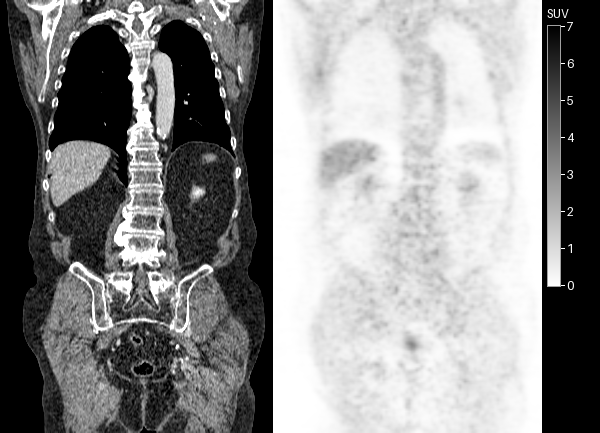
FDG PET/CT, coronal slice; left: CT; right: PET, darker meaning more uptake.
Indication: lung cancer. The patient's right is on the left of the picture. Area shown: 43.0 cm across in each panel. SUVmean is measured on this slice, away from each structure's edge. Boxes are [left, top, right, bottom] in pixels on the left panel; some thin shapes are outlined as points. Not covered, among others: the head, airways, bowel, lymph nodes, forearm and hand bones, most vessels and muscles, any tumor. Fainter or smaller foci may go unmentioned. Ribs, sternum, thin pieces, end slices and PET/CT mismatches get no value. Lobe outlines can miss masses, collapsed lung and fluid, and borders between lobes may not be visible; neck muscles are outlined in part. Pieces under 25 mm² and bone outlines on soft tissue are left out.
The plane lies in the back part of the trunk.
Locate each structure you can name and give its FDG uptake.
Left kidney at [192, 186, 204, 198]. Liver [50, 141, 110, 205]: SUVmean about 1.6. Left lower lobe, [173, 69, 233, 155], SUVmean about 0.2. Right lower lobe, [49, 43, 130, 185], SUVmean about 0.3. The left upper lobe is at [159, 21, 213, 76], SUVmean about 0.3. Right upper lobe [68, 26, 117, 59]: SUVmean about 0.4. The spleen is at [203, 154, 215, 160]. Aorta, [152, 52, 175, 140], SUVmean about 1.3. The left deep back muscles are at [143, 0, 153, 6]. Right deep back muscles: [115, 0, 128, 8]. The left gluteus maximus is at [178, 326, 246, 432], SUVmean about 0.6. The right gluteus maximus is at [42, 324, 116, 432], SUVmean about 0.8. Left gluteus medius [190, 277, 223, 340]: SUVmean about 0.8. The right gluteus medius is at [49, 272, 89, 331], SUVmean about 0.9. The left psoas is at [164, 212, 175, 261], SUVmean about 1.0. Right psoas outline 118,208 119,215 116,226 112,231 112,260 108,265 105,244 113,217: SUVmean about 0.9. Left ilium, outline 203,264 208,264 212,271 198,278 189,289 187,294 187,325 183,331 176,331 172,329 172,324 174,306 178,299 178,283 183,277 189,276, SUVmean about 1.1. Right ilium, outline 71,262 80,262 90,274 101,279 105,312 110,322 109,327 106,329 95,331 92,323 92,292 86,282 73,275 68,269, SUVmean about 1.2. Sacrum, [105, 281, 177, 329], SUVmean about 0.9. The left humerus is at [223, 0, 240, 3]. The right humerus is at [25, 0, 57, 10], SUVmean about 0.9. The left scapula is at [207, 0, 230, 21] and [238, 66, 241, 80] and [195, 0, 204, 3], SUVmean about 0.9. Right scapula, outline 58,0 81,1 76,5 65,3 62,6 51,37 47,56 48,76 42,100 39,100 38,97 46,76 46,47 48,44 48,39 43,40 42,36 43,17 41,11 50,9, SUVmean about 1.0. The vertebrae (parts of 17 levels) are at [127, 2, 142, 12] and [139, 6, 159, 23] and [111, 9, 133, 25] and [126, 22, 150, 46] and [131, 47, 149, 61] and [131, 62, 148, 78] and [133, 77, 145, 91] and [139, 94, 144, 98] and [134, 105, 148, 113] and [132, 114, 151, 128] and [130, 129, 157, 145] and [129, 148, 161, 164] and [129, 169, 161, 186] and [129, 189, 162, 209] and [125, 212, 161, 233] and [123, 234, 159, 254] and [121, 253, 159, 267] and [105, 272, 131, 282] and [148, 272, 173, 282], SUVmean about 1.2. Right ribs at [88, 11, 112, 23] and [119, 30, 126, 36] and [68, 32, 78, 40] and [126, 45, 128, 50] and [61, 49, 67, 59] and [58, 66, 64, 74] and [54, 81, 60, 89] and [52, 97, 57, 108] and [48, 122, 53, 132] and [45, 150, 50, 162] and [42, 180, 47, 190] and [49, 212, 53, 220]. The left ribs are at [188, 19, 199, 27] and [150, 24, 158, 35] and [204, 34, 210, 42] and [211, 52, 217, 61] and [215, 69, 220, 78] and [220, 88, 224, 98] and [224, 111, 229, 123] and [231, 137, 234, 149] and [235, 167, 239, 177] and [232, 210, 236, 216].